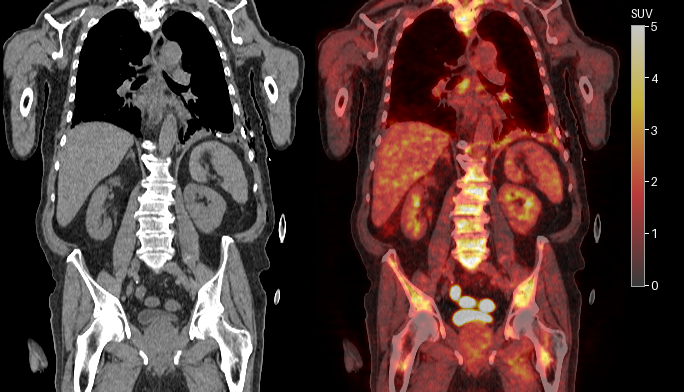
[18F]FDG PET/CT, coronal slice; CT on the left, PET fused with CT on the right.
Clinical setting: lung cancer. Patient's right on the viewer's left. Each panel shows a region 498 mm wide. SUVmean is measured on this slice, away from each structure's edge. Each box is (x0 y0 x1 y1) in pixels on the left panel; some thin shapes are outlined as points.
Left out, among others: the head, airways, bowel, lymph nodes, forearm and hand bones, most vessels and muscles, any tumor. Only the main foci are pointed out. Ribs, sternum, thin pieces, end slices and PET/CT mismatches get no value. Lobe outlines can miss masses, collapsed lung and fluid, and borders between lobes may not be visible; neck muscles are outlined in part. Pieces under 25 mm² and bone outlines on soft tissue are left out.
The plane lies in the middle of the trunk.
[{"structure": "right adrenal gland", "location": "(126 148 134 162)"}, {"structure": "urinary bladder", "location": "(138 309 176 323)", "uptake": "peak above SUV 5, the top of the scale"}, {"structure": "left kidney", "location": "(183 184 225 232)", "uptake": "SUVmean 2.3"}, {"structure": "right kidney", "location": "(85 176 119 239)", "uptake": "SUVmean 2.1"}, {"structure": "liver", "location": "(56 122 132 226)", "uptake": "SUVmean 2.0"}, {"structure": "left lower lobe", "location": "outline 185,103 187,103 194,111 197,111 202,116 205,116 206,119 209,120 215,128 212,128 212,132 209,127 206,128 203,125 199,125 198,127 200,128 195,128 193,132 188,135 186,140 183,141 183,143 180,142 181,137 179,135 181,137 181,140 183,141 184,135 187,132 189,120 195,119 190,113 188,113 188,109 185,106"}, {"structure": "right lower lobe", "location": "(71 81 140 136)", "uptake": "SUVmean 0.7"}, {"structure": "right middle lobe", "location": "outline 84,75 100,75 101,77 114,79 117,82 86,85 75,102 77,77 83,77"}, {"structure": "left upper lobe", "location": "(162 11 233 134)", "uptake": "SUVmean 0.4"}, {"structure": "right upper lobe", "location": "(77 9 149 80)", "uptake": "SUVmean 0.4"}, {"structure": "spleen", "location": "(188 143 247 202)", "uptake": "SUVmean 2.0"}, {"structure": "left atrium", "location": "(150 99 160 106)"}, {"structure": "aorta", "location": "(159 113 176 155) and (164 43 181 65)", "uptake": "SUVmean 1.5"}, {"structure": "left iliac artery", "location": "(190 278 195 293)"}, {"structure": "right iliac artery", "location": "(127 272 131 275)"}, {"structure": "right external iliac artery", "location": "(121 294 123 299)"}, {"structure": "left iliac vein", "location": "(164 261 189 290)", "uptake": "SUVmean 1.5"}, {"structure": "right iliac vein", "location": "(129 257 139 273) and (126 283 131 295)", "uptake": "SUVmean 1.2"}, {"structure": "pulmonary artery", "location": "(173 69 189 83)", "uptake": "SUVmean 1.3"}, {"structure": "left gluteus medius", "location": "(227 244 250 325)", "uptake": "SUVmean 0.9"}, {"structure": "right gluteus medius", "location": "(62 263 79 337)", "uptake": "SUVmean 0.8"}, {"structure": "left gluteus minimus", "location": "(220 274 239 325)", "uptake": "SUVmean 0.9"}, {"structure": "right gluteus minimus", "location": "(77 278 92 329)", "uptake": "SUVmean 0.9"}, {"structure": "left iliopsoas", "location": "outline 176,189 179,189 184,211 195,233 197,248 195,262 212,266 215,272 201,286 196,284 192,268 187,262 188,257 183,254 179,247 176,210 174,209 174,203 176,202 174,193", "uptake": "SUVmean 1.0"}, {"structure": "right iliopsoas", "location": "outline 135,188 136,209 133,212 135,241 128,269 119,285 118,292 113,295 96,282 96,276 100,272 107,272 110,278 118,277 113,273 115,271 113,248 129,202 130,193", "uptake": "SUVmean 1.1"}, {"structure": "left ilium and acetabulum", "location": "outline 223,234 229,236 231,241 228,244 222,277 219,281 219,303 222,306 222,312 204,316 199,323 203,337 190,338 190,324 198,301 198,293 202,285 215,275 223,262 223,248 221,247 221,236", "uptake": "SUVmean 2.5"}, {"structure": "left inferior pubic (ischiopubic) ramus", "location": "(173 351 180 363)"}, {"structure": "right ilium and acetabulum", "location": "outline 76,248 81,253 81,263 89,277 117,298 128,324 128,338 120,338 123,330 112,318 96,318 94,314 96,304 86,281 77,266 71,260 66,260 68,255", "uptake": "SUVmean 2.3"}, {"structure": "right inferior pubic (ischiopubic) ramus", "location": "(140 351 146 363)"}, {"structure": "left femur", "location": "(198 311 251 391)", "uptake": "SUVmean 1.1"}, {"structure": "right femur", "location": "(74 315 122 391)", "uptake": "SUVmean 1.1"}, {"structure": "left humerus", "location": "(264 75 276 102)", "uptake": "SUVmean 0.8"}, {"structure": "right humerus", "location": "(20 88 32 115)", "uptake": "SUVmean 1.3"}, {"structure": "left scapula", "location": "outline 206,0 216,0 222,8 232,9 241,0 245,0 242,7 231,13 233,33 235,36 239,36 240,44 232,40 232,24 224,9"}, {"structure": "right scapula", "location": "outline 80,9 86,9 86,12 78,20 69,25 67,23 63,28 60,39 61,57 54,59 52,54 58,53 60,48 59,32 46,20 45,13 49,13 57,23 65,23 69,19 75,19 80,14", "uptake": "SUVmean 0.9"}, {"structure": "vertebrae (parts of 10 levels)", "location": "(129 0 172 12) and (140 11 158 25) and (143 26 156 33) and (143 141 150 145) and (143 146 153 151) and (141 156 156 162) and (145 161 172 181) and (141 184 175 200) and (135 197 170 215) and (139 218 173 232) and (136 234 172 252) and (141 253 168 269)", "uptake": "SUVmean 3.8 away from the focus"}, {"structure": "right ribs", "location": "(117 0 126 5) and (135 11 137 16) and (88 19 97 25) and (80 34 86 38) and (75 47 81 52) and (73 60 78 68) and (70 77 75 85) and (70 94 73 100) and (66 111 71 121) and (61 135 64 145) and (55 161 58 170) and (51 193 53 200)"}, {"structure": "left ribs", "location": "(160 8 163 16) and (192 11 203 20) and (208 26 215 35) and (216 39 220 46) and (220 53 225 59) and (224 68 229 74) and (228 84 234 93) and (234 103 238 115) and (241 128 244 138) and (249 152 252 160) and (253 184 256 190)"}]
On PET there is increased uptake at (138 300 178 325), in or next to the urinary bladder (peak above SUV 5, the top of the scale). Increased uptake in or close to the left kidney lies at (211 201 215 205); peak above SUV 5, the top of the scale. Increased uptake in or close to the right kidney lies at (99 203 103 205); peak SUV 4.8 in this picture.
Focal uptake in the spine, at (143 15 151 22): peak above SUV 5, the top of the scale. Focal uptake in the chest, left of the midline, next to the left upper lobe, at (185 94 192 100): peak SUV 4.4 in this picture. A focus of increased uptake lies in the chest, near the midline, at (143 79 153 93); peak SUV 4.3 in this picture. There is a focus of increased uptake in the lower chest or upper abdomen, left of the midline, next to a left rib (peak SUV 3.6 in this picture), at (237 137 240 142). Focal uptake in the lower neck or upper chest, near the midline, next to the spine and a left rib, at (157 11 159 16): peak SUV 3.3 in this picture. A focus of increased uptake lies in the chest, left of the midline, next to the left upper lobe, at (234 128 235 132); peak SUV 2.8 in this picture. At the edge of a vertebra, degenerative change or muscle can take up FDG; infection, inflammation or a tumor can look the same.
There is also increased uptake at (135 285 160 307) (peak above SUV 5, the top of the scale).